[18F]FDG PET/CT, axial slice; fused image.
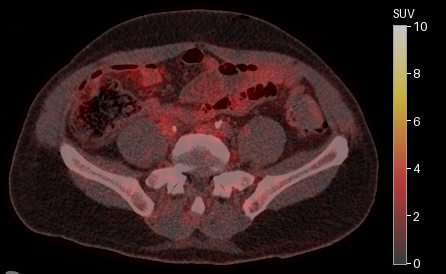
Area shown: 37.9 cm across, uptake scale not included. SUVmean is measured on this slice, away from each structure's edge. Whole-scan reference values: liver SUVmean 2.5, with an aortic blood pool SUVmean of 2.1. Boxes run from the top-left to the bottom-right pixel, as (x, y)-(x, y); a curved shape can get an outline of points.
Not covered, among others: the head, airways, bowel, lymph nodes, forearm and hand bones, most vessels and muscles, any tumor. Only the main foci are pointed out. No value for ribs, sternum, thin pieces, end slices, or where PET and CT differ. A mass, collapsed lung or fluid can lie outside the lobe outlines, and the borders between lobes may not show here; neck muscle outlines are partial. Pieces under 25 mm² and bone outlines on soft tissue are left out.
Level of the iliac crests.
The left iliac artery is at (215, 121)-(233, 137). Right iliac artery at (165, 122)-(177, 131). Left iliac vein: (198, 124)-(216, 134). The right iliac vein is at (165, 132)-(174, 143). Left deep back muscles (205, 201)-(244, 238): SUVmean 0.8. Right deep back muscles (154, 195)-(191, 237): SUVmean 0.9. The left gluteus medius is at (271, 168)-(336, 209), SUVmean 0.7. Right gluteus medius outline (66, 172) (110, 188) (124, 199) (125, 208) (117, 209) (89, 197) (68, 180): SUVmean 0.7. Left iliopsoas, (237, 118)-(324, 174), SUVmean 0.8. The right psoas is at (118, 118)-(165, 163), SUVmean 0.8. Right iliacus (85, 153)-(130, 174): SUVmean 0.9. The left ilium is at outline (337, 135) (344, 136) (347, 141) (347, 155) (341, 163) (289, 184) (251, 220) (246, 215) (243, 204) (263, 178) (285, 175) (302, 167) (324, 152), SUVmean 1.3. The right ilium is at outline (63, 142) (101, 170) (136, 179) (153, 202) (150, 215) (138, 214) (110, 186) (71, 169) (61, 157) (60, 145), SUVmean 1.3. The sacrum is at (146, 162)-(196, 189) and (209, 165)-(254, 191), SUVmean 1.3. Vertebra at (174, 135)-(228, 160) and (214, 187)-(224, 195) and (174, 188)-(182, 192) and (194, 198)-(204, 212).